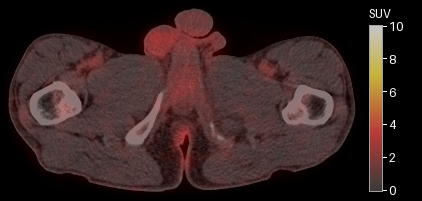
PET/CT with FDG, transverse slice; fused image.
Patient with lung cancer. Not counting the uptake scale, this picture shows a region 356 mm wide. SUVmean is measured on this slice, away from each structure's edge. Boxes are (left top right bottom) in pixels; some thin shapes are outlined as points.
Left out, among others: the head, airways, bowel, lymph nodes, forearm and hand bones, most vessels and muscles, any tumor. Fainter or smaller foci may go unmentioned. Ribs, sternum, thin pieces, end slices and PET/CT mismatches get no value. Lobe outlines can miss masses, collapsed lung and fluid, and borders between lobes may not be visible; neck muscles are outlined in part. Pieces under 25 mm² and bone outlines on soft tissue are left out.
Pelvis.
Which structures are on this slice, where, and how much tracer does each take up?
On this slice:
- Left gluteus maximus: (207 132 332 180); SUVmean about 0.6
- Right gluteus maximus: (37 130 158 181); SUVmean about 0.6
- Right iliopsoas: (66 75 78 84)
- Left inferior pubic (ischiopubic) ramus and ischium: (211 122 222 138)
- Right inferior pubic (ischiopubic) ramus and ischium: outline 160,91 161,101 146,137 141,143 128,143 125,138 131,128 150,114; SUVmean about 0.9
- Left femur: (283 85 333 125); SUVmean about 0.7
- Right femur: (29 81 81 124); SUVmean about 0.8